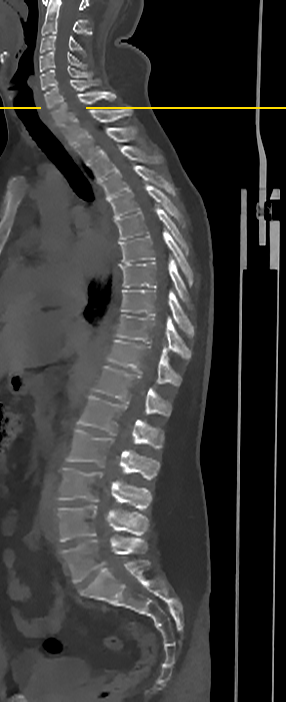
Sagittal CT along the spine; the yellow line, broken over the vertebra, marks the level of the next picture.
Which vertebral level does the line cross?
The slice is at C7.
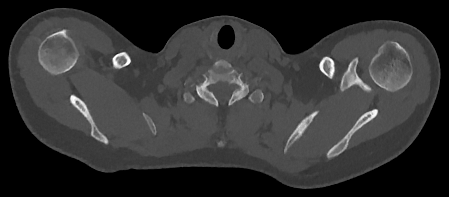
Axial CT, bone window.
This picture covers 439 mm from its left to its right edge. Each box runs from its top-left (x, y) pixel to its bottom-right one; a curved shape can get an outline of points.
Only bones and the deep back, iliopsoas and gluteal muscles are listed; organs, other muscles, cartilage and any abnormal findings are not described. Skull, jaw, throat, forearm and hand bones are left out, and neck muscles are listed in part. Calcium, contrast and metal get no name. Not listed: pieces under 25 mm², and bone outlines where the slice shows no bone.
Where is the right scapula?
Outline (72, 95) (82, 98) (88, 105) (95, 124) (111, 144) (109, 150) (93, 137) (89, 120) (70, 102) and (143, 114) to (154, 133).
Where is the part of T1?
At (233, 88) to (263, 104) and (182, 91) to (198, 105) and (216, 106) to (226, 148) and (199, 88) to (212, 96).
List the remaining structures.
Left paraspinal muscles: (229, 103) to (257, 140)
Left humerus: (368, 40) to (413, 93)
Right clavicle: (113, 49) to (132, 67)
Left clavicle: (318, 54) to (334, 76)
Right paraspinal muscles: (184, 103) to (214, 137)
C7: (186, 68) to (240, 87) and (198, 89) to (214, 104) and (232, 95) to (240, 102)
Left scapula: (341, 54) to (377, 94) and outline (370, 109) (375, 109) (377, 114) (353, 132) (337, 156) (325, 159) (324, 152) (331, 144) (348, 130) (362, 112) and outline (324, 109) (327, 109) (326, 113) (315, 125) (318, 126) (316, 133) (313, 128) (306, 142) (287, 151) (290, 138) (296, 134) (304, 134) (313, 117)
Right humerus: (37, 26) to (80, 76)